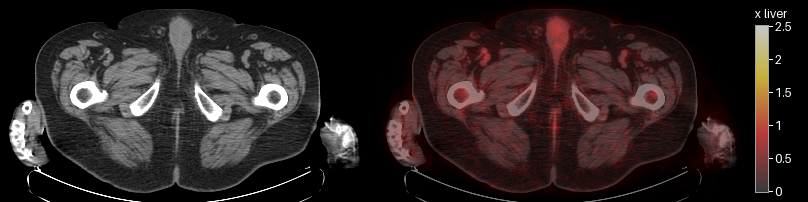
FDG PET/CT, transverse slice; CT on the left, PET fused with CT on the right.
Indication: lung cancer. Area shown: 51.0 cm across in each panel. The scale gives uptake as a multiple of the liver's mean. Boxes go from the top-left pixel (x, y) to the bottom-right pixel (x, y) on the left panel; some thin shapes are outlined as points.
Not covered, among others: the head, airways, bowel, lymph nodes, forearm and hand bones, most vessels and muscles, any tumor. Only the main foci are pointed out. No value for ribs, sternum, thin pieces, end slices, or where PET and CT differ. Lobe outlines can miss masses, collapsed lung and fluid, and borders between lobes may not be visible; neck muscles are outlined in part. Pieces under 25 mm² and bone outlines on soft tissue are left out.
The slice passes through the pelvis.
| Structure | Location | Uptake |
|---|---|---|
| left gluteus maximus | (203, 120) to (263, 166) | mean uptake 0.2 times the liver's |
| right gluteus maximus | (91, 118) to (150, 164) | mean uptake 0.3 times the liver's |
| left ischium | (194, 83) to (221, 121) | mean uptake 0.2 times the liver's |
| right ischium | (130, 80) to (159, 115) | mean uptake 0.2 times the liver's |
| left femur | (254, 83) to (287, 109) | mean uptake 0.3 times the liver's |
| right femur | (70, 80) to (107, 108) | mean uptake 0.4 times the liver's |